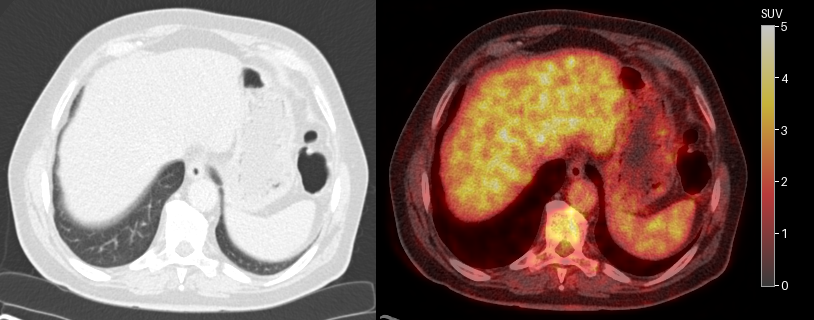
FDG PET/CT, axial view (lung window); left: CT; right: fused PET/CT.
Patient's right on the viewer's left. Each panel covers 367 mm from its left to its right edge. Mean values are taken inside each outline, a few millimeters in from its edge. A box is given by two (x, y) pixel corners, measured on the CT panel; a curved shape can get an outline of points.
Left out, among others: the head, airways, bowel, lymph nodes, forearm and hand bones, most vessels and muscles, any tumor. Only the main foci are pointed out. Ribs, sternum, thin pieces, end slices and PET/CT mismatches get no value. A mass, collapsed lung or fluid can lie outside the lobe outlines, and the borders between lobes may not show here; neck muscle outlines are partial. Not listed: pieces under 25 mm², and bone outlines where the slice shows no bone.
Lower chest and upper abdomen.
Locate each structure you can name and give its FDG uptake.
Liver (60, 49)-(242, 217): mean SUV 3.0. The lower lobe of the left lung is at outline (209, 167) (215, 169) (221, 179) (224, 193) (222, 214) (231, 242) (263, 261) (292, 258) (308, 247) (298, 260) (275, 274) (260, 275) (240, 268) (223, 254) (216, 238) (220, 186) (209, 175), mean SUV 0.7, well below the liver. The lower lobe of the right lung is at (52, 153)-(184, 268) and (57, 123)-(67, 146) and (68, 107)-(76, 118), mean SUV 0.6, well below the liver. Middle lobe of the right lung: (71, 89)-(82, 106). Spleen, (226, 201)-(315, 259), mean SUV 2.5, below the liver. Stomach with its contents, (222, 66)-(295, 211), mean SUV 1.5, below the liver. Aorta (188, 178)-(218, 211): mean SUV 2.2, below the liver. IVC (152, 147)-(184, 165): mean SUV 2.0, below the liver. Left paraspinal muscles (186, 270)-(236, 294): mean SUV 1.2. The right paraspinal muscles are at (128, 269)-(176, 289), mean SUV 0.9. The vertebrae (parts of two levels) are at (149, 204)-(215, 275) and (177, 269)-(185, 282), mean SUV 2.9. The right ribs are at (52, 82)-(74, 128) and (42, 175)-(48, 212) and (129, 252)-(153, 269) and outline (69, 260) (78, 261) (110, 277) (105, 280) (91, 279) (75, 268). Left ribs at (316, 88)-(335, 131) and (331, 179)-(339, 211) and outline (313, 249) (315, 249) (315, 252) (312, 257) (298, 271) (279, 282) (265, 285) (269, 281) (279, 278) (294, 264) (298, 263) (309, 250) and (223, 264)-(248, 280).